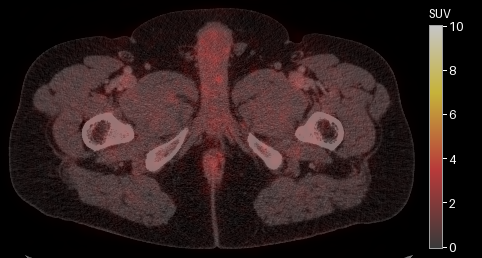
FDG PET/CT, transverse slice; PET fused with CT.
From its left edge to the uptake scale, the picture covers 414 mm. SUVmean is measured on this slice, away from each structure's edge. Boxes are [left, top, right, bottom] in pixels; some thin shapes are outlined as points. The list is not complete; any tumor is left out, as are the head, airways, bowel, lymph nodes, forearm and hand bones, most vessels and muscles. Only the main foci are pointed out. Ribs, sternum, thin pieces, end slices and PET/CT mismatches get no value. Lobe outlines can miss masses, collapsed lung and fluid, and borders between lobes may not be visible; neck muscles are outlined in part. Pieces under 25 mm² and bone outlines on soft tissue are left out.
The slice passes through the pelvis.
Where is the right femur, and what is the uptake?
At [82, 112, 133, 150]; mean SUV 1.1.
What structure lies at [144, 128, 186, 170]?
Right ischiopubic ramus and ischium, mean SUV 1.2.
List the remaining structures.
Left ischiopubic ramus and ischium: [246, 133, 280, 169]; mean SUV 1.1
Left gluteus maximus: [258, 173, 365, 223]; mean SUV 0.6
Left femur: [295, 112, 343, 149]; mean SUV 1.0
Right gluteus maximus: [64, 167, 171, 221]; mean SUV 0.6